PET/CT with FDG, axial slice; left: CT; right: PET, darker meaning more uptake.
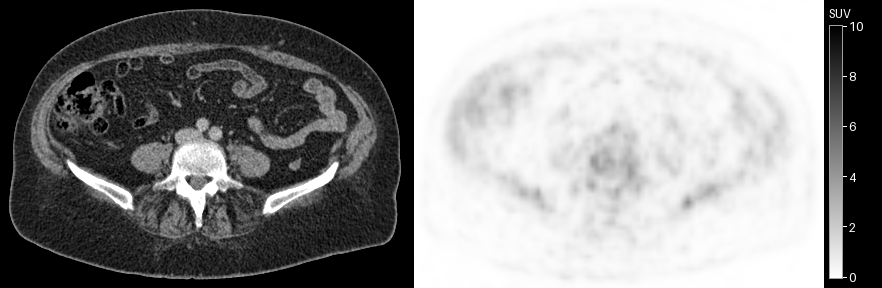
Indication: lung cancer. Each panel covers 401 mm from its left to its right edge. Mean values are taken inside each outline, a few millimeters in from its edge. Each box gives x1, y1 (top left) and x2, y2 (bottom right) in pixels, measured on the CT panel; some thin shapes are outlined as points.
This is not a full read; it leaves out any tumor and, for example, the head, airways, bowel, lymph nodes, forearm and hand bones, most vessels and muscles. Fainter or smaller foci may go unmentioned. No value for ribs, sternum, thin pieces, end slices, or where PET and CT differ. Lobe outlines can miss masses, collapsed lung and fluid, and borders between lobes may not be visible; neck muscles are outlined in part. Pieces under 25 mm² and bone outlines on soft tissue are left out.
Lower abdomen, at the iliac crests.
[{"structure": "left common iliac artery", "location": "x1=208 y1=127 x2=221 y2=140"}, {"structure": "right common iliac artery", "location": "x1=196 y1=118 x2=209 y2=130"}, {"structure": "left common iliac vein", "location": "x1=196 y1=133 x2=201 y2=137"}, {"structure": "right common iliac vein", "location": "x1=177 y1=131 x2=189 y2=141"}, {"structure": "left deep back muscles", "location": "x1=205 y1=204 x2=255 y2=238", "uptake": "SUVmean about 0.7"}, {"structure": "right deep back muscles", "location": "x1=137 y1=198 x2=192 y2=237", "uptake": "SUVmean about 0.7"}, {"structure": "left gluteus medius", "location": "x1=294 y1=191 x2=326 y2=207"}, {"structure": "right gluteus medius", "location": "x1=80 y1=185 x2=113 y2=206"}, {"structure": "left psoas", "location": "x1=231 y1=145 x2=267 y2=175", "uptake": "SUVmean about 1.3"}, {"structure": "right psoas", "location": "x1=134 y1=142 x2=169 y2=172", "uptake": "SUVmean about 1.3"}, {"structure": "left ilium", "location": "outline 335,161 339,165 329,182 298,195 271,214 263,214 269,196 309,183 325,173", "uptake": "SUVmean about 2.4"}, {"structure": "right ilium", "location": "outline 66,160 92,177 130,193 133,209 123,208 104,192 80,180 69,169", "uptake": "SUVmean about 2.1"}, {"structure": "vertebra", "location": "outline 192,143 216,146 225,161 226,176 242,184 240,188 229,186 225,191 208,192 199,226 197,215 185,195 174,188 154,186 171,174 175,152 184,144", "uptake": "SUVmean about 2.7"}]